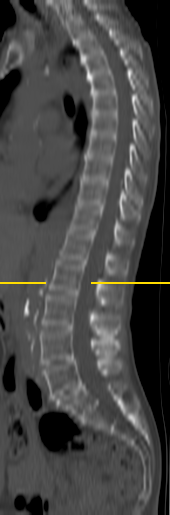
Sagittal CT along the spine; the yellow line, broken over the vertebra, marks the level of the next picture.
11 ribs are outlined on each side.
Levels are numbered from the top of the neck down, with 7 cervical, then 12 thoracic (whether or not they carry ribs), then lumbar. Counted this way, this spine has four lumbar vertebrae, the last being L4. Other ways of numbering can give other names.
The line runs through the body of L1.
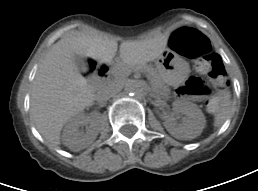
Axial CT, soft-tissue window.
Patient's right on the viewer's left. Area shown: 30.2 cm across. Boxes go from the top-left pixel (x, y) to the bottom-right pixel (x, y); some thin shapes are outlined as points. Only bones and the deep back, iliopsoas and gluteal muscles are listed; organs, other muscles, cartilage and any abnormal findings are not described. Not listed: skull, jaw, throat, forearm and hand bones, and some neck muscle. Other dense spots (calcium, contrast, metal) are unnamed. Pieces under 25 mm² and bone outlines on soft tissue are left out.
L1: (106, 98) to (162, 148). Left rib 8: (220, 52) to (229, 62). Left rib 9 at (235, 80) to (239, 94). Left rib 10: (219, 120) to (229, 133). The left rib 11 is at (185, 144) to (198, 149). The right rib 8 is at (29, 68) to (35, 79). Right rib 9 at (25, 95) to (28, 109). Right rib 10: (32, 128) to (40, 139). The right rib 11 is at (57, 150) to (70, 157). Left paraspinal muscles at (137, 140) to (181, 166). Right paraspinal muscles at (77, 146) to (128, 170). Left psoas muscle: (148, 112) to (158, 127). Right psoas muscle at (100, 116) to (107, 135).